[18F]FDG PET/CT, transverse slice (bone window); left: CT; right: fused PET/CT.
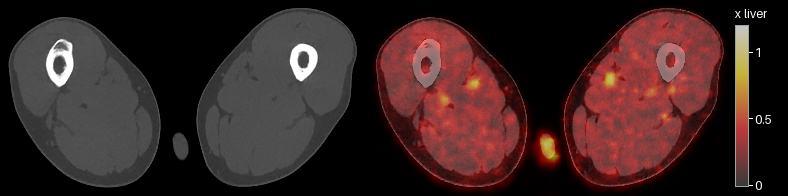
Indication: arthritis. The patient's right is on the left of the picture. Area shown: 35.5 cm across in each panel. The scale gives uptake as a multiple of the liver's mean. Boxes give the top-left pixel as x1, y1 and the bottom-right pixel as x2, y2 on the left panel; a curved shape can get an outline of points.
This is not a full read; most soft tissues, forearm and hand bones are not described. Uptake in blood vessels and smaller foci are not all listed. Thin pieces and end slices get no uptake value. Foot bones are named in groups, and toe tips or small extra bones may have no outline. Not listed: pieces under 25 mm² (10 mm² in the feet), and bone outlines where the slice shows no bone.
Thighs.
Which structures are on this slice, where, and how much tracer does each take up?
Left femur, x1=290 y1=41 x2=318 y2=80, mean uptake 0.2 times the liver's. Right femur, x1=45 y1=36 x2=74 y2=86, mean uptake 0.2 times the liver's.